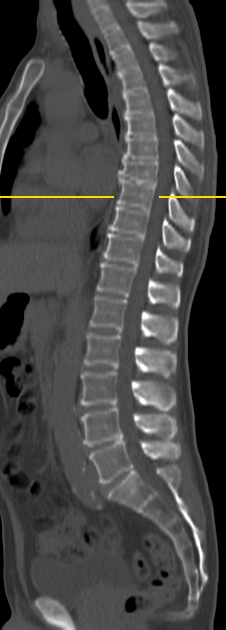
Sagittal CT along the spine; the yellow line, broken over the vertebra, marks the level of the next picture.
The line runs through the body of T9.
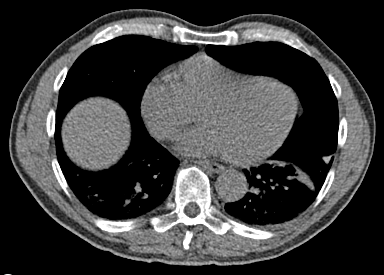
Transverse CT slice, soft-tissue window.
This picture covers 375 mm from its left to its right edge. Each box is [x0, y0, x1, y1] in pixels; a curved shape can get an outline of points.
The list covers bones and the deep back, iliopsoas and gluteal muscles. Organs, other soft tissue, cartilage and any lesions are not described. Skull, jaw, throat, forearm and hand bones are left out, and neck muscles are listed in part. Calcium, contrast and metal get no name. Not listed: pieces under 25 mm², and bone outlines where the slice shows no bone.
Anatomy:
- Part of T8: [183, 231, 191, 247]
- T9 vertebra: [154, 168, 225, 233]
- Left 5th rib: [292, 40, 307, 53]
- Left 6th rib: [329, 77, 339, 98]
- Left 7th rib: [337, 119, 345, 145]
- Left 8th rib: [314, 172, 333, 207]
- Left 9th rib: [225, 220, 270, 238] and [211, 206, 218, 215]
- Right 5th rib: [91, 28, 111, 44]
- Right 6th rib: [54, 69, 65, 90]
- Right 7th rib: [48, 111, 54, 136]
- Right 8th rib: [52, 160, 70, 196]
- Right 9th rib: [98, 222, 133, 231] and [150, 217, 156, 223]
- Sternum: [179, 28, 229, 44]
- Left deep back muscles: [192, 228, 247, 253]
- Right deep back muscles: [132, 228, 182, 248]